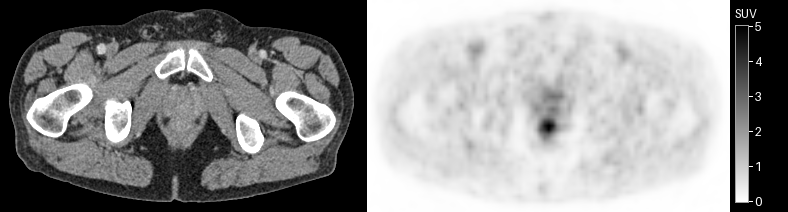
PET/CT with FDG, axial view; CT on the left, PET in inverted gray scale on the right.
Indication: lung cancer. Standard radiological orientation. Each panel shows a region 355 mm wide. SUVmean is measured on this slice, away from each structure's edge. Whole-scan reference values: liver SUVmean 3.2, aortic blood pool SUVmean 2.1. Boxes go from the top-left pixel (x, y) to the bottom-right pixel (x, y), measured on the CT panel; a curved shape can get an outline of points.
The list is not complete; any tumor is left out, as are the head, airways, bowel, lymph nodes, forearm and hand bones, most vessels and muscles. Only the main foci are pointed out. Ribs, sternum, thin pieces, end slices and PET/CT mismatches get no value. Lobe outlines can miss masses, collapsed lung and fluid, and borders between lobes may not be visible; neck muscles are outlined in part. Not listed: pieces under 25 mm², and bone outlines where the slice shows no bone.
The slice passes through the pelvis.
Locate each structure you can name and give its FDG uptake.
Structures:
- Right femoral artery: (97, 43) to (104, 53)
- Left gluteus maximus: (204, 146) to (317, 189); SUVmean 0.7
- Right gluteus maximus: (34, 139) to (150, 184); SUVmean 0.7
- Left iliopsoas: (273, 65) to (297, 88); SUVmean 0.9
- Right iliopsoas: (67, 51) to (93, 78); SUVmean 0.9
- Left ischium: (236, 114) to (263, 153); SUVmean 0.9
- Left hip bone: (187, 48) to (212, 81); SUVmean 1.0
- Right ischium: (105, 102) to (130, 141); SUVmean 0.8
- Right pubic bone: (154, 49) to (184, 78); SUVmean 0.9
- Left femur: (275, 91) to (334, 141); SUVmean 0.5
- Right femur: (27, 83) to (93, 136); SUVmean 0.5